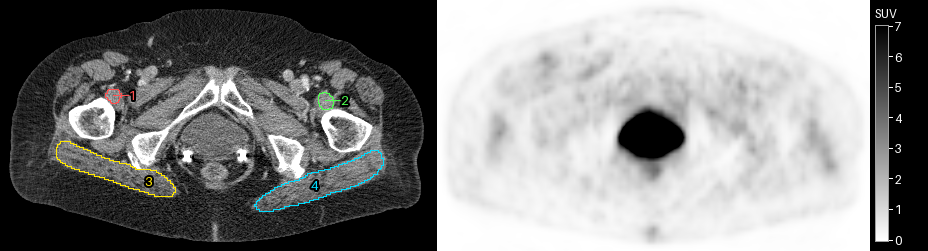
18F-FDG PET/CT, transverse slice; left: CT; right: PET, darker meaning more uptake.
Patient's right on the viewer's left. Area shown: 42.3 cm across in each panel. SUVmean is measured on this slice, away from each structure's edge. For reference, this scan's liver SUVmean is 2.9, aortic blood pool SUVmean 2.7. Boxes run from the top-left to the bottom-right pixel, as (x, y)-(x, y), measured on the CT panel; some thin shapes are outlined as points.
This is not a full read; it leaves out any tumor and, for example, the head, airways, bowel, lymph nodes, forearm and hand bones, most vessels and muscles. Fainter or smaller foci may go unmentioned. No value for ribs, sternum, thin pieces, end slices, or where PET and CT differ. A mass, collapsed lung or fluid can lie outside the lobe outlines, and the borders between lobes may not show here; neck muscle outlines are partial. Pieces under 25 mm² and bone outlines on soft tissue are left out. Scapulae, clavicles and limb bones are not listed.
The slice passes through the pelvis.
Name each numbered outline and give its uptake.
1: right iliopsoas
2: left iliopsoas
3: right gluteus maximus, SUVmean 0.8
4: left gluteus maximus, SUVmean 0.9
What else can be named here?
Left hip bone: (268, 135)-(303, 177) and (221, 78)-(253, 120); SUVmean 0.9
Right hip bone: outline (210, 80) (218, 86) (215, 102) (174, 123) (156, 149) (152, 163) (138, 168) (134, 166) (130, 159) (134, 152) (131, 143) (134, 136) (166, 129); SUVmean 0.7
Further areas of uptake in the abdomen or pelvis: (181, 108)-(247, 161); peak above SUV 7, the top of the scale.